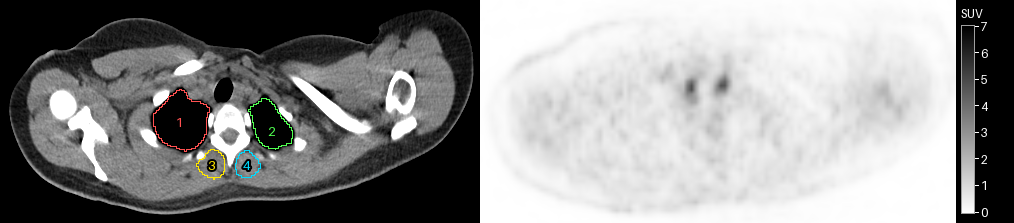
18F-FDG PET/CT, axial view; left: CT; right: PET, darker meaning more uptake.
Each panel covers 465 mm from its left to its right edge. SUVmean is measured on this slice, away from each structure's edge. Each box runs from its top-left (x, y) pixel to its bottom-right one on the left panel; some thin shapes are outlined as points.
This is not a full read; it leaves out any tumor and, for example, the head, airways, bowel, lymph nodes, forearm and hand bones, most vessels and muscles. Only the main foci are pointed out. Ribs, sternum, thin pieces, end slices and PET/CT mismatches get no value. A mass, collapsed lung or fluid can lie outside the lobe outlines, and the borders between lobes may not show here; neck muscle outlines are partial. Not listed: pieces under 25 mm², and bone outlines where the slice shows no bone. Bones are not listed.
Lower neck and top of the chest.
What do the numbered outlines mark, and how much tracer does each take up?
1: right upper lobe, SUVmean 0.7
2: left upper lobe, SUVmean 0.8
3: right deep back muscles, SUVmean 0.7
4: left deep back muscles, SUVmean 0.9
There is a focus of increased uptake in the lower neck or upper chest, right of the midline (peak SUV 4.8 in this picture), at (207, 80) to (214, 93). Focal uptake in the lower neck or upper chest, near the midline, at (237, 78) to (247, 90): peak SUV 4.7 in this picture.